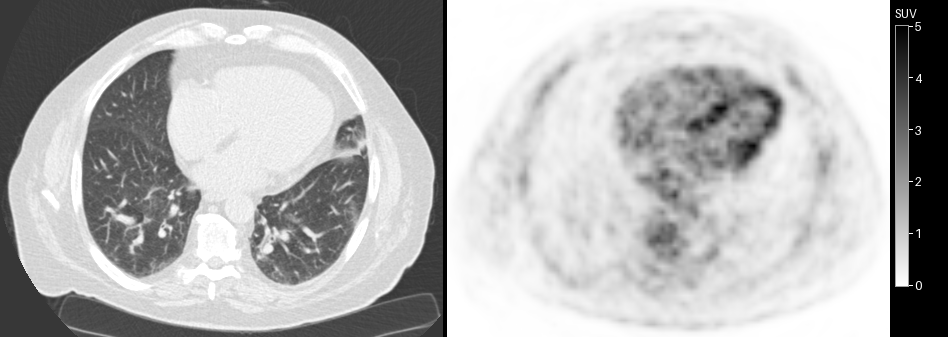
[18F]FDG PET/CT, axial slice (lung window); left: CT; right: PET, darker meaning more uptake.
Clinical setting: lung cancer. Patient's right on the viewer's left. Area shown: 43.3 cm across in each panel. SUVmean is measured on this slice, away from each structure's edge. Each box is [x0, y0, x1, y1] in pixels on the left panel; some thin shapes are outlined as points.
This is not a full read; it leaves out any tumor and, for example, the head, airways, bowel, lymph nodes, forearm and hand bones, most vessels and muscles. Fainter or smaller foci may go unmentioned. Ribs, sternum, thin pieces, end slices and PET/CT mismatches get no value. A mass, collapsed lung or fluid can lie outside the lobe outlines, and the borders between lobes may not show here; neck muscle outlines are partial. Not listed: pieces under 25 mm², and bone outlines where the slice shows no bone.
The slice passes through the chest.
| Structure | Location | Uptake |
|---|---|---|
| left lower lobe | [248, 151, 369, 285] | SUVmean 0.6 |
| right lower lobe | [82, 128, 200, 277] | SUVmean 0.5 |
| right middle lobe | [88, 49, 175, 154] | SUVmean 0.4 |
| left upper lobe | [333, 114, 366, 153] | SUVmean 0.3 |
| myocardium | outline 304,88 318,89 329,97 335,112 332,125 323,141 300,165 286,173 273,174 270,169 300,151 324,125 327,118 325,103 308,96 288,102 269,119 250,125 240,134 237,134 237,125 274,95 | SUVmean 3.3 |
| left atrium | [194, 140, 267, 191] | SUVmean 2.0 |
| right atrium | [168, 86, 233, 158] | SUVmean 2.0 |
| left ventricle | [239, 97, 326, 170] | SUVmean 2.3 |
| right ventricle | [208, 66, 313, 127] | SUVmean 2.0 |
| aorta | [225, 194, 253, 222] | SUVmean 2.0 |
| left deep back muscles | [219, 279, 264, 301] | SUVmean 0.8 |
| right deep back muscles | [162, 277, 207, 298] | SUVmean 0.8 |
| right scapula | [44, 191, 57, 207] | - |
| sternum | [231, 35, 240, 44] | - |
| vertebrae (parts of two levels) | [199, 215, 233, 261] and [182, 263, 240, 282] and [208, 282, 213, 298] | SUVmean 2.5 |
| right ribs | outline 125,58 123,68 99,94 89,113 85,114 88,99 97,83 and [71, 154, 81, 211] and outline 93,248 125,277 150,285 149,287 130,288 120,284 100,267 94,258 and [177, 269, 182, 275] | - |
| left ribs | outline 343,65 363,102 363,113 344,83 339,79 338,74 and [368, 157, 378, 201] and [345, 220, 366, 261] and [235, 257, 241, 269] | - |